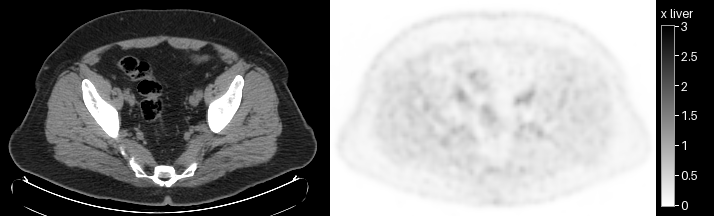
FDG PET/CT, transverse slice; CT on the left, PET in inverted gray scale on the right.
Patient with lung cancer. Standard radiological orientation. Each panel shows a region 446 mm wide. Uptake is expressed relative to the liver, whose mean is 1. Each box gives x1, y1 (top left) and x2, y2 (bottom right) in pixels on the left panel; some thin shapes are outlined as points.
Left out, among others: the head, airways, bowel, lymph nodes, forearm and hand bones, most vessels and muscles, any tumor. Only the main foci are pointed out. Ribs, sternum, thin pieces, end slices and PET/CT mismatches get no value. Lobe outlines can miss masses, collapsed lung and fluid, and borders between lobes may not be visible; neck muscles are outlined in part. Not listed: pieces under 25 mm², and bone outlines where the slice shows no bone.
The slice passes through the pelvis.
[{"structure": "left external iliac artery", "location": "x1=196 y1=89 x2=202 y2=98"}, {"structure": "right external iliac artery", "location": "x1=124 y1=90 x2=128 y2=98"}, {"structure": "left external iliac vein", "location": "x1=189 y1=95 x2=199 y2=105"}, {"structure": "right iliac vein", "location": "x1=127 y1=95 x2=134 y2=105"}, {"structure": "left gluteus maximus", "location": "x1=194 y1=134 x2=276 y2=183", "uptake": "mean uptake 0.3 times the liver's"}, {"structure": "right gluteus maximus", "location": "x1=50 y1=134 x2=134 y2=182", "uptake": "mean uptake 0.3 times the liver's"}, {"structure": "left gluteus medius", "location": "x1=225 y1=76 x2=278 y2=142", "uptake": "mean uptake 0.4 times the liver's"}, {"structure": "right gluteus medius", "location": "x1=47 y1=80 x2=84 y2=139", "uptake": "mean uptake 0.4 times the liver's"}, {"structure": "left gluteus minimus", "location": "x1=233 y1=76 x2=254 y2=125", "uptake": "mean uptake 0.4 times the liver's"}, {"structure": "right gluteus minimus", "location": "outline 72,76 78,82 80,97 85,108 102,133 85,124 77,113 69,92 69,78", "uptake": "mean uptake 0.5 times the liver's"}, {"structure": "left iliopsoas", "location": "x1=204 y1=63 x2=243 y2=101", "uptake": "mean uptake 0.3 times the liver's"}, {"structure": "right iliopsoas", "location": "x1=81 y1=67 x2=121 y2=107", "uptake": "mean uptake 0.4 times the liver's"}, {"structure": "left ilium", "location": "x1=208 y1=76 x2=243 y2=132", "uptake": "mean uptake 0.4 times the liver's"}, {"structure": "right ilium", "location": "x1=82 y1=79 x2=118 y2=137", "uptake": "mean uptake 0.5 times the liver's"}, {"structure": "sacrum", "location": "x1=149 y1=164 x2=195 y2=186 and x1=130 y1=160 x2=146 y2=176", "uptake": "mean uptake 0.5 times the liver's"}]